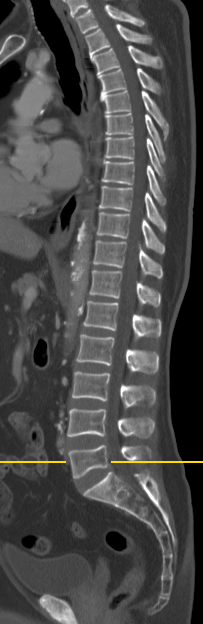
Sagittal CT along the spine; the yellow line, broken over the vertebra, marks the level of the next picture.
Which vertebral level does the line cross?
Level: L5.
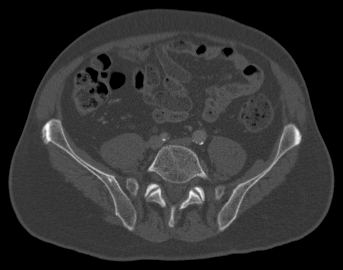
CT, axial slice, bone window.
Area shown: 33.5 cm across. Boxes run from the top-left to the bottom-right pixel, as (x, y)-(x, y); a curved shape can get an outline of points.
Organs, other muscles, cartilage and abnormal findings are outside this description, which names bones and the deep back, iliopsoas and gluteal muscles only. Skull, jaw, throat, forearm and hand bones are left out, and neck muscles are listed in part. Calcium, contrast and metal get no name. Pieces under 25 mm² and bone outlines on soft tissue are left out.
Structures:
L5 vertebra: (149, 145)-(205, 183) and (146, 190)-(164, 206) and (180, 191)-(201, 207) and (169, 208)-(173, 226)
Left ilium: outline (289, 122) (298, 128) (301, 141) (291, 147) (267, 175) (248, 188) (233, 221) (225, 229) (217, 229) (217, 214) (232, 190) (271, 163) (283, 127)
Right ilium: outline (52, 117) (61, 120) (65, 138) (78, 156) (114, 176) (136, 211) (133, 230) (123, 226) (120, 217) (115, 215) (114, 201) (101, 179) (61, 147) (50, 141) (45, 143) (42, 128)
Sacrum: (126, 177)-(139, 195) and (214, 185)-(224, 200)
Left deep back muscles: (179, 210)-(213, 240)
Right deep back muscles: (139, 204)-(167, 240)
Right gluteus maximus: (103, 216)-(113, 223)
Left gluteus medius: outline (291, 150) (296, 151) (296, 163) (284, 181) (255, 206) (242, 210) (246, 194)
Right gluteus medius: outline (48, 147) (57, 148) (98, 180) (110, 196) (110, 209) (100, 206) (55, 169) (46, 150)
Left psoas: (208, 137)-(242, 173)
Left iliacus: (239, 162)-(264, 181)
Right psoas: (103, 134)-(144, 169)
Right iliacus: (75, 148)-(107, 170)